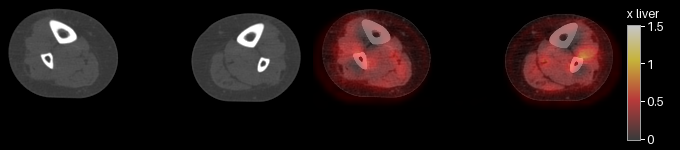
[18F]FDG PET/CT, axial slice (bone window); left: CT; right: fused PET/CT.
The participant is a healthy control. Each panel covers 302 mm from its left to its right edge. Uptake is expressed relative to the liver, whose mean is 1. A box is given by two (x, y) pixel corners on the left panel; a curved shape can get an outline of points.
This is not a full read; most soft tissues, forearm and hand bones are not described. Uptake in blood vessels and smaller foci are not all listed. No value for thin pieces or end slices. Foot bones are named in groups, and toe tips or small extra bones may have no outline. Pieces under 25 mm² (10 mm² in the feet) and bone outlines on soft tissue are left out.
The slice passes through the lower legs.
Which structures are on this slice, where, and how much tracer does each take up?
On this slice:
- Left fibula: (257, 57)-(269, 72)
- Right fibula: (40, 52)-(53, 68)
- Left tibia: (236, 23)-(264, 48); mean uptake 0.2 times the liver's
- Right tibia: (49, 19)-(76, 44); mean uptake 0.2 times the liver's